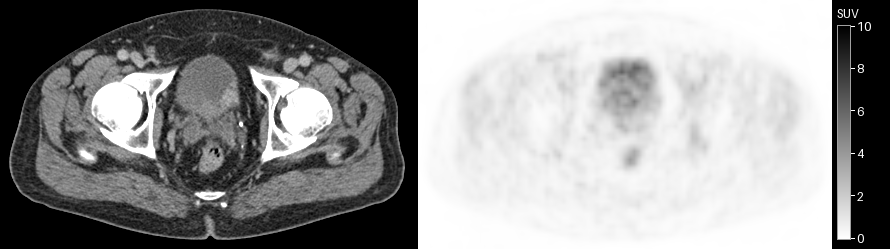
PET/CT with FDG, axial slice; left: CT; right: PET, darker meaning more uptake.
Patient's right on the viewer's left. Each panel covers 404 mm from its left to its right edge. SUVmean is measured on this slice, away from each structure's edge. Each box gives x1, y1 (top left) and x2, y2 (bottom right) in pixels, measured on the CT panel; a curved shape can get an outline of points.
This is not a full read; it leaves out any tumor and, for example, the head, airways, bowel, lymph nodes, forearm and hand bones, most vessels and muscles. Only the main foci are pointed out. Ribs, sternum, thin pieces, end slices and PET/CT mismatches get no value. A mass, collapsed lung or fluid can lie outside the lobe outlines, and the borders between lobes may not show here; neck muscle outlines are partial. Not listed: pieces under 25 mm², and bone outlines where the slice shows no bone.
The slice passes through the pelvis.
The urinary bladder is at x1=179 y1=55 x2=237 y2=103, peak SUV 6.1 in this picture. Left femoral artery at x1=300 y1=55 x2=311 y2=66. The right femoral artery is at x1=118 y1=49 x2=128 y2=59. Left femoral vein at x1=283 y1=58 x2=297 y2=72. Right femoral vein at x1=130 y1=52 x2=143 y2=66. Left gluteus maximus x1=233 y1=158 x2=379 y2=216: SUVmean about 0.5. Right gluteus maximus x1=41 y1=158 x2=185 y2=216: SUVmean about 0.5. The left gluteus medius is at x1=341 y1=150 x2=360 y2=162. Right gluteus medius x1=41 y1=107 x2=78 y2=159: SUVmean about 1.0. Left gluteus minimus at x1=335 y1=103 x2=354 y2=136. Right gluteus minimus: x1=70 y1=123 x2=82 y2=140. Left iliopsoas, x1=306 y1=64 x2=337 y2=86, SUVmean about 0.8. Right iliopsoas x1=84 y1=57 x2=118 y2=76: SUVmean about 0.9. The left ilium, acetabulum and superior pubic ramus are at outline 250,69 264,76 298,83 290,96 278,100 275,110 288,128 313,137 315,141 289,154 267,161 260,159 268,142 268,100 254,84, SUVmean about 1.4. Right ilium, acetabulum and superior pubic ramus outline 171,71 175,71 172,78 155,95 150,134 153,157 110,141 105,131 123,129 133,121 138,110 139,95 125,87 122,80 130,74 166,74: SUVmean about 0.9. Sacrum at x1=196 y1=192 x2=223 y2=199. Left femur, x1=280 y1=87 x2=332 y2=138, SUVmean about 0.6. Right femur, x1=91 y1=82 x2=141 y2=132 and x1=78 y1=149 x2=93 y2=160, SUVmean about 0.5.
Increased uptake in or close to the urinary bladder lies at x1=190 y1=63 x2=229 y2=89 and x1=195 y1=89 x2=219 y2=106; highest among them: peak SUV 6.1 in this picture.